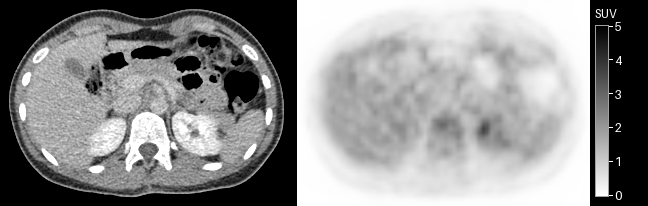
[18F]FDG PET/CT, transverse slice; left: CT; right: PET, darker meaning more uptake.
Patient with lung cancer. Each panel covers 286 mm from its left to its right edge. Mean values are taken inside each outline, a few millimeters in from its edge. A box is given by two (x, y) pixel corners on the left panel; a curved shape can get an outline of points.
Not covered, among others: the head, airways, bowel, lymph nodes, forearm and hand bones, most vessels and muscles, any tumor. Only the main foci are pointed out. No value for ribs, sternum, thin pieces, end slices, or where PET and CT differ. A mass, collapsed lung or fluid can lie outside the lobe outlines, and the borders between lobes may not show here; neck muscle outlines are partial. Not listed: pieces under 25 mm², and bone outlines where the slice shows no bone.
Abdominal level.
On this slice:
Left adrenal: (172, 102)-(179, 108)
Gallbladder: (64, 59)-(88, 79); mean SUV 1.0, below the liver
Left kidney: (172, 111)-(220, 155); mean SUV 2.1, above the liver
Right kidney: (88, 117)-(125, 156); mean SUV 1.7, similar to the liver
Liver: (26, 32)-(144, 167); mean SUV 1.7
Pancreas: (115, 62)-(177, 88); mean SUV 1.3, below the liver
Spleen: (221, 109)-(262, 159); mean SUV 1.6, similar to the liver
Stomach with its contents: (117, 42)-(179, 65); mean SUV 0.8, below the liver
Aorta: (149, 97)-(167, 113)
IVC: (112, 92)-(140, 113); mean SUV 1.7, similar to the liver
Portal or splenic vein: (123, 74)-(148, 90) and (151, 75)-(174, 96)
Left paraspinal muscles: (154, 159)-(207, 185); mean SUV 0.6
Right paraspinal muscles: (98, 163)-(144, 185); mean SUV 0.6
Vertebra: (126, 112)-(170, 170); mean SUV 2.2
Right ribs: (34, 48)-(48, 61) and (23, 72)-(30, 84) and (20, 103)-(25, 119) and (41, 149)-(56, 164) and (89, 166)-(102, 171)
Left ribs: (243, 45)-(256, 59) and (263, 75)-(268, 87) and (266, 108)-(271, 122) and (245, 145)-(254, 158) and (205, 163)-(220, 168)